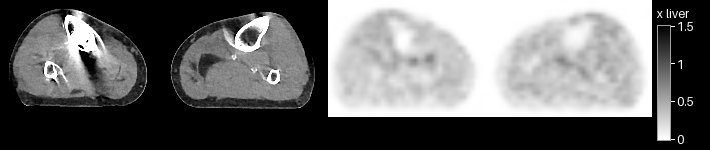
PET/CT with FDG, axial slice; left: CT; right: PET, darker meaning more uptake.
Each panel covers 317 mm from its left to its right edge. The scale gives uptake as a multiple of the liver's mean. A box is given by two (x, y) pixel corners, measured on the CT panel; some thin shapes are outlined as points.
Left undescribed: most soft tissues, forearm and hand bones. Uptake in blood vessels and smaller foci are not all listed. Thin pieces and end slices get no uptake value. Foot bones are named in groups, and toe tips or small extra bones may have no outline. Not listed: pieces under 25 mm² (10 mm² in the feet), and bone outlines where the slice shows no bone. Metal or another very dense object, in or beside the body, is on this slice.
Lower legs.
| Structure | Location | Uptake |
|---|---|---|
| left fibula | (266, 70)-(280, 83) | - |
| right fibula | (45, 60)-(61, 78) | - |
| left tibia | (226, 16)-(269, 52) | mean uptake 0.1 times the liver's |
| right tibia | (65, 14)-(104, 58) | mean uptake 0.2 times the liver's |